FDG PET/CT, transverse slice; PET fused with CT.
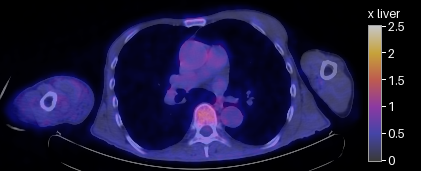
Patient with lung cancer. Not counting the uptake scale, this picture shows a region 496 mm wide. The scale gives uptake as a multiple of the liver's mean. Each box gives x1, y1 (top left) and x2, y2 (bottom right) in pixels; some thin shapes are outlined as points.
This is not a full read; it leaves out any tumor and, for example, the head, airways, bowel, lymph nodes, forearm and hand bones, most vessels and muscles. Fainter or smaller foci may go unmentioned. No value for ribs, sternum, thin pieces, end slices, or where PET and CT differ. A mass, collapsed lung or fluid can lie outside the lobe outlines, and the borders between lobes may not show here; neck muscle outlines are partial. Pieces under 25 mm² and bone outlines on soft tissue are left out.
Thoracic level.
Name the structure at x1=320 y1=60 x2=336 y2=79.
Left humerus.
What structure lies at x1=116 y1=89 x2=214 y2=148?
Right lower lobe, mean uptake 0.2 times the liver's.
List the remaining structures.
Sternum: x1=185 y1=19 x2=205 y2=26
Right humerus: x1=40 y1=91 x2=56 y2=110; mean uptake 0.5 times the liver's
Left lower lobe: x1=226 y1=75 x2=290 y2=144; mean uptake 0.2 times the liver's
Right deep back muscles: x1=176 y1=144 x2=203 y2=158; mean uptake 0.5 times the liver's
Left upper lobe: x1=196 y1=19 x2=288 y2=90; mean uptake 0.1 times the liver's
Right ribs: x1=124 y1=32 x2=135 y2=42 and x1=111 y1=58 x2=116 y2=69 and x1=110 y1=79 x2=114 y2=89 and x1=113 y1=97 x2=117 y2=107 and x1=116 y1=114 x2=122 y2=127 and x1=127 y1=136 x2=143 y2=153
Pulmonary artery: outline 215,47 224,50 227,57 225,65 209,74 196,86 175,88 177,83 191,77 201,68 209,51; mean uptake 0.7 times the liver's
Right middle lobe: x1=115 y1=62 x2=172 y2=94; mean uptake 0.2 times the liver's
Vertebrae (parts of two levels): x1=188 y1=104 x2=228 y2=145 and x1=204 y1=146 x2=207 y2=155; mean uptake 1.1 times the liver's
Aorta: x1=180 y1=41 x2=206 y2=66 and x1=221 y1=106 x2=242 y2=127; mean uptake 0.6 times the liver's
Right upper lobe: x1=116 y1=24 x2=196 y2=73; mean uptake 0.2 times the liver's
Left ribs: x1=253 y1=24 x2=264 y2=33 and x1=275 y1=44 x2=283 y2=54 and x1=286 y1=64 x2=292 y2=73 and x1=290 y1=85 x2=295 y2=96 and x1=287 y1=107 x2=292 y2=120 and x1=263 y1=136 x2=278 y2=147
Left deep back muscles: x1=209 y1=143 x2=239 y2=156; mean uptake 0.5 times the liver's